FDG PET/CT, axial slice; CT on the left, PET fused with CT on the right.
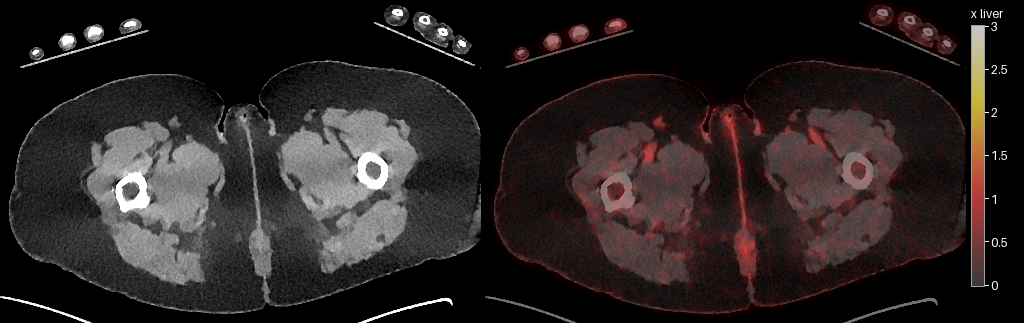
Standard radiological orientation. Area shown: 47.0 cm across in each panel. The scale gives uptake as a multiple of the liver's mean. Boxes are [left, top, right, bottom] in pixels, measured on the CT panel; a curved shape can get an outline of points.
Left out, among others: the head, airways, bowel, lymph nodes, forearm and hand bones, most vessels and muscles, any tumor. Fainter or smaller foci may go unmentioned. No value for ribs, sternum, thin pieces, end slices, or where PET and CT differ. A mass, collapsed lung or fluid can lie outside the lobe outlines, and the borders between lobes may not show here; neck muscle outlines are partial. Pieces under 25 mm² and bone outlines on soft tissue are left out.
Level of the upper thighs, below the pelvic bones.
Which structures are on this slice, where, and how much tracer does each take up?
Left gluteus maximus [326, 198, 402, 266]: mean uptake 0.2 times the liver's. The right gluteus maximus is at [109, 223, 199, 280], mean uptake 0.2 times the liver's. Left femur, [357, 151, 389, 187], mean uptake 0.3 times the liver's. Right femur, [115, 172, 147, 211], mean uptake 0.3 times the liver's.